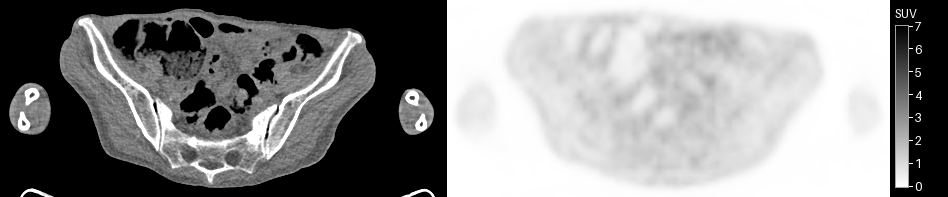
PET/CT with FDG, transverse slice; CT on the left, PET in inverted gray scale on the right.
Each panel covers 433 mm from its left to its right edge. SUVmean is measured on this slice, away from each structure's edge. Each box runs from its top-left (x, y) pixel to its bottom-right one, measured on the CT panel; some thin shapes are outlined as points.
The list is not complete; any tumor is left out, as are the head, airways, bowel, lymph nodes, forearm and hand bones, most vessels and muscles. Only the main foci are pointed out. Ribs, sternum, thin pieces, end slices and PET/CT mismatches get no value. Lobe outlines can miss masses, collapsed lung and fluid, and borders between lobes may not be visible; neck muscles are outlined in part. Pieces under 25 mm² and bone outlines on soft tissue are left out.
The slice passes through the pelvis.
Left iliac artery: (274, 84) to (280, 91). The right iliac artery is at (162, 77) to (172, 82). Left iliac vein at (262, 88) to (275, 99). Right iliac vein at (164, 81) to (172, 88). Left deep back muscles: (222, 172) to (240, 180). Right deep back muscles: (181, 166) to (203, 177). The left gluteus maximus is at outline (318, 131) (321, 131) (321, 136) (317, 144) (306, 154) (286, 167) (262, 174) (262, 169) (277, 155), SUVmean 0.8. The right gluteus maximus is at outline (108, 123) (115, 124) (142, 145) (155, 149) (166, 168) (157, 168) (149, 160) (117, 147) (111, 139), SUVmean 0.7. Left gluteus medius outline (359, 63) (369, 66) (366, 85) (347, 97) (300, 139) (290, 142) (301, 118) (316, 104) (337, 94) (353, 76): SUVmean 0.7. Right gluteus medius, outline (67, 52) (72, 52) (81, 68) (123, 104) (135, 121) (135, 133) (125, 130) (86, 88) (68, 76) (64, 63), SUVmean 0.7. Left gluteus minimus at outline (351, 51) (355, 51) (357, 60) (349, 80) (343, 87) (307, 107) (311, 98) (339, 79). Right gluteus minimus, outline (80, 35) (86, 37) (92, 62) (118, 89) (121, 97) (111, 93) (84, 67) (80, 59), SUVmean 0.9. Left iliopsoas (276, 60) to (326, 91): SUVmean 0.8. The right iliopsoas is at (110, 44) to (161, 87), SUVmean 1.1. The left ilium is at outline (348, 32) (360, 35) (361, 39) (344, 57) (337, 80) (301, 106) (283, 144) (267, 159) (268, 129) (282, 100) (306, 88) (324, 71), SUVmean 1.2. Right ilium outline (80, 18) (90, 18) (103, 37) (113, 62) (152, 98) (160, 129) (156, 147) (139, 127) (124, 92) (97, 67) (93, 44) (87, 31) (79, 25): SUVmean 1.2. Sacrum, outline (161, 103) (169, 109) (170, 122) (177, 131) (205, 141) (230, 140) (246, 135) (253, 130) (254, 117) (272, 109) (264, 132) (264, 156) (255, 161) (250, 173) (241, 168) (230, 168) (217, 171) (208, 180) (204, 171) (190, 165) (197, 157) (196, 149) (187, 142) (179, 142) (178, 150) (187, 164) (171, 167) (161, 151) (161, 118) (157, 113) (157, 104), SUVmean 1.3.